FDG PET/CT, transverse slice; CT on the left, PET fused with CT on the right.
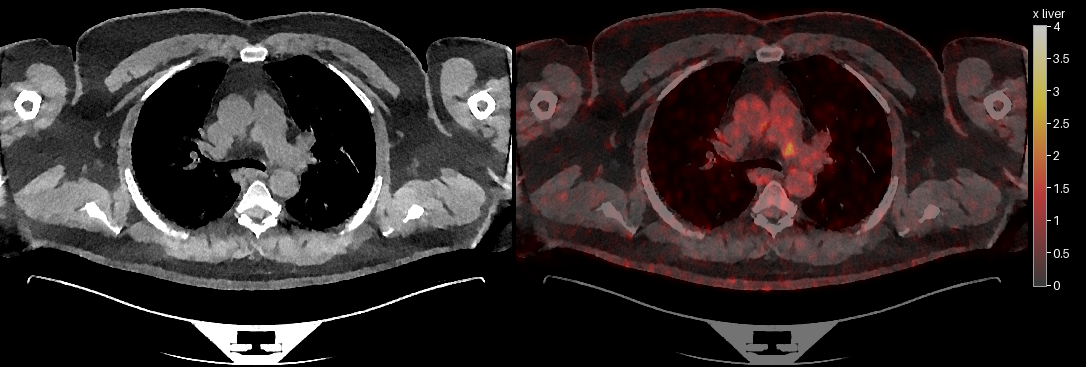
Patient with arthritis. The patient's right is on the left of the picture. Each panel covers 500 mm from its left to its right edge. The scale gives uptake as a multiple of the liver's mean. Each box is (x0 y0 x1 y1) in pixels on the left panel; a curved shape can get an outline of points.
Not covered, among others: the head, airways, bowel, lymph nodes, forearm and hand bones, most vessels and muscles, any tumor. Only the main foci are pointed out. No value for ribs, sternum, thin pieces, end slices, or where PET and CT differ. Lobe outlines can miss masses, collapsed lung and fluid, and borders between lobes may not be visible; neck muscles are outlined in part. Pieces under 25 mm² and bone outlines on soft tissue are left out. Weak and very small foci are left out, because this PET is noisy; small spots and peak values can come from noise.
Thoracic level.
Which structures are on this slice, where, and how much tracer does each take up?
Structures:
Left lower lobe: (285 181 369 230); mean uptake 0.2 times the liver's
Right lower lobe: (149 174 238 228); mean uptake 0.2 times the liver's
Left upper lobe: (265 55 377 191); mean uptake 0.2 times the liver's
Right upper lobe: (130 62 228 199); mean uptake 0.2 times the liver's
Aorta: (218 95 251 131) and (270 169 298 199); mean uptake 0.9 times the liver's
Pulmonary artery: (249 93 305 171) and (214 150 223 155); mean uptake 1.0 times the liver's
Left deep back muscles: (261 229 299 254); mean uptake 0.3 times the liver's
Right deep back muscles: (214 229 253 252); mean uptake 0.2 times the liver's
Left humerus: (470 89 496 117); mean uptake 0.3 times the liver's
Right humerus: (14 89 39 119); mean uptake 0.3 times the liver's
Left scapula: (385 204 423 234)
Right scapula: outline 87,203 94,203 108,218 112,226 119,227 119,231 113,233 105,223 90,216 86,210
Sternum: (240 47 266 62)
Vertebrae (parts of two levels): (239 181 275 210) and (241 215 251 222) and (262 215 274 223) and (239 220 275 237); mean uptake 0.6 times the liver's
Right ribs: (141 61 188 100) and outline 127,169 143,202 157,219 167,229 188,233 187,237 163,231 147,219 127,185 and (235 206 239 216)
Left ribs: (329 64 373 112) and outline 378,176 380,176 379,191 370,211 354,228 341,234 351,225 358,210 365,205 and (274 205 281 217)